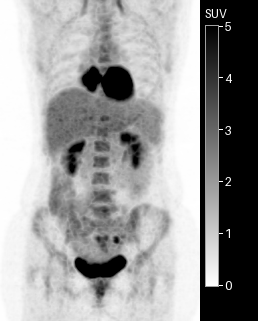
FDG PET of the trunk, maximum intensity projection, seen from the front, shoulders to thighs, in inverted gray scale.
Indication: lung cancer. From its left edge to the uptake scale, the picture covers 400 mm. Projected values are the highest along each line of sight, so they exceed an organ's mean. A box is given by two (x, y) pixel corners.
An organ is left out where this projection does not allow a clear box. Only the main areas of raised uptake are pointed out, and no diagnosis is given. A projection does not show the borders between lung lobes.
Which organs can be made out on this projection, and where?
[{"structure": "heart", "location": "(78, 59)-(135, 108)", "uptake": "peak over SUV 5, where the scale ends"}, {"structure": "liver", "location": "(42, 88)-(149, 159)", "uptake": "projected value about SUV 2.6"}, {"structure": "left kidney", "location": "(113, 130)-(149, 171)", "uptake": "peak over SUV 5, where the scale ends"}, {"structure": "right kidney", "location": "(57, 137)-(89, 177)", "uptake": "peak over SUV 5, where the scale ends"}, {"structure": "urinary bladder", "location": "(73, 253)-(127, 279)", "uptake": "peak over SUV 5, where the scale ends"}]
Further areas of uptake project over the abdomen or pelvis at (96, 286)-(103, 296) and (113, 236)-(119, 243); brightest of these: peak over SUV 5, where the scale ends.